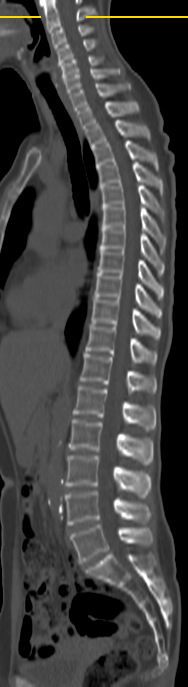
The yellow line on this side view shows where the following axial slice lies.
Level: C2.
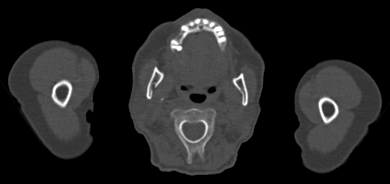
Axial CT, bone window.
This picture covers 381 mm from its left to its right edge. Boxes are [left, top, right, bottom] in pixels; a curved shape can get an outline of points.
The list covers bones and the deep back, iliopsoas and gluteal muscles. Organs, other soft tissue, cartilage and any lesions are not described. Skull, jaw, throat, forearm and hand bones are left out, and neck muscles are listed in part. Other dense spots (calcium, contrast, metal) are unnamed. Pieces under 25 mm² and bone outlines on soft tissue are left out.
[{"structure": "C2", "location": "[171, 108, 216, 163]"}, {"structure": "left humerus", "location": "[318, 96, 338, 124]"}, {"structure": "right humerus", "location": "[51, 79, 72, 108]"}]